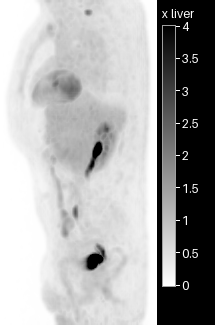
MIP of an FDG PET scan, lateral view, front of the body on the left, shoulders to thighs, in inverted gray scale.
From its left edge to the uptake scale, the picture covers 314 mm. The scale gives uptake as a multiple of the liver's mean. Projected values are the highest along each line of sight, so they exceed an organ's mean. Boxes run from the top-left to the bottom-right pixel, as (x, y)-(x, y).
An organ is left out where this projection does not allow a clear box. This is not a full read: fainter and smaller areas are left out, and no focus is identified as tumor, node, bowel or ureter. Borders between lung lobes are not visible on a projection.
Visible uptake, head to foot:
Heart: (27, 62)-(93, 110); peak uptake 2.5 times the liver's mean
Urinary bladder: (64, 244)-(106, 278); peak above 4 times the liver's mean, the top of the scale
Kidney region: (82, 114)-(122, 173); peak above 4 times the liver's mean, the top of the scale
There is a focus of increased uptake at the level of the chest (peak uptake 2.1 times the liver's mean), at (84, 9)-(92, 15).
Further increased uptake at (72, 207)-(78, 218) and (96, 249)-(99, 253) (brightest of these: peak uptake 2.6 times the liver's mean) lies outside the named organs, though on this projection it may overlap them.